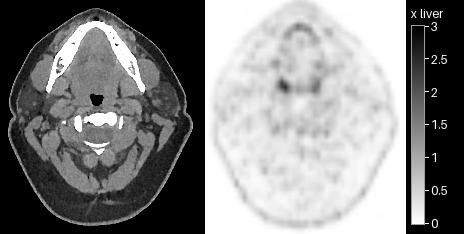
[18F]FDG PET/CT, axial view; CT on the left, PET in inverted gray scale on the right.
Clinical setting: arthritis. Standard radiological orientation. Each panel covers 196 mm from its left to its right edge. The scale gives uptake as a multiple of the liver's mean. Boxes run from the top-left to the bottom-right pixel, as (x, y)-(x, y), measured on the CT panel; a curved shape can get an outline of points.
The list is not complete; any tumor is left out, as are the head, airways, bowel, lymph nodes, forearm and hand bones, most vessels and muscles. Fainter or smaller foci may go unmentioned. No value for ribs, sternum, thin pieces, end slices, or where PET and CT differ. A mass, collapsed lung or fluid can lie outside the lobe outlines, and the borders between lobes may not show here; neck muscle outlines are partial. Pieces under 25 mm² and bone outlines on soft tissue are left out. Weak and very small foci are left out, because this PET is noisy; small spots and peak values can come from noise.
Level of the upper cervical spine.
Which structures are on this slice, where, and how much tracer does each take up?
The cervical vertebrae (parts of two levels) are at (82, 112)-(121, 128) and (73, 118)-(78, 129) and (94, 146)-(104, 155), mean uptake 0.6 times the liver's.
A focus of increased uptake lies at the level of the upper neck, right of the midline, in front of the spine, at (73, 79)-(84, 92); peak uptake 2.4 times the liver's mean.